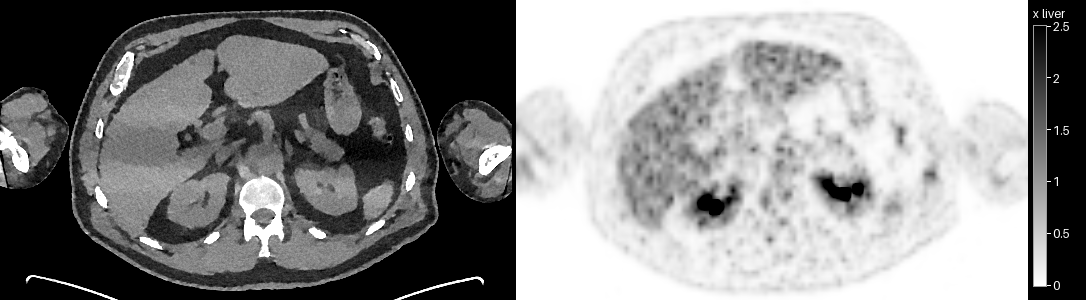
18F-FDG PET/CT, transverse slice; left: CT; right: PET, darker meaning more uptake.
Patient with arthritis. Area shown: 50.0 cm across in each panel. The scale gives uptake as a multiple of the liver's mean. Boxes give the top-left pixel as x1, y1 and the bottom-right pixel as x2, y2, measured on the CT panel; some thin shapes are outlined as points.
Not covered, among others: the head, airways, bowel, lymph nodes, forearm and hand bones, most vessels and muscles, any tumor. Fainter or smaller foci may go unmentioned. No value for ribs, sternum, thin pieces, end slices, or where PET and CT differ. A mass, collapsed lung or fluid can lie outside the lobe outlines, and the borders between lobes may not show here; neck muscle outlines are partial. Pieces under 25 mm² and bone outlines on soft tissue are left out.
The slice passes through the abdomen.
| Structure | Location | Uptake |
|---|---|---|
| left adrenal gland | x1=285 y1=143 x2=295 y2=156 | - |
| left kidney | x1=295 y1=164 x2=357 y2=214 | mean uptake 2.1 times the liver's |
| right kidney | x1=167 y1=173 x2=228 y2=228 | mean uptake 1.8 times the liver's |
| liver | outline 238,34 312,47 326,58 328,66 278,102 241,105 226,93 224,83 230,74 215,54 211,73 205,78 211,89 208,105 197,119 175,132 178,146 175,154 180,156 184,150 206,146 216,140 220,143 205,165 158,201 142,232 133,231 115,214 101,183 101,155 113,117 136,89 196,52 202,49 215,51 224,38 | mean uptake on this slice 1.0 times the whole liver's mean |
| pancreas | x1=304 y1=123 x2=344 y2=160 | mean uptake 0.6 times the liver's |
| spleen | x1=364 y1=184 x2=392 y2=219 | mean uptake 0.8 times the liver's |
| stomach | x1=324 y1=66 x2=361 y2=133 | mean uptake 0.5 times the liver's |
| aorta | x1=249 y1=143 x2=280 y2=172 | mean uptake 0.8 times the liver's |
| inferior vena cava | x1=215 y1=143 x2=235 y2=163 | - |
| portal and splenic vein | x1=201 y1=121 x2=226 y2=139 and x1=295 y1=130 x2=304 y2=142 | mean uptake 0.6 times the liver's |
| left deep back muscles | x1=272 y1=228 x2=351 y2=266 | mean uptake 0.2 times the liver's |
| right deep back muscles | x1=177 y1=233 x2=257 y2=269 | mean uptake 0.2 times the liver's |
| right psoas | x1=232 y1=201 x2=239 y2=217 | - |
| left humerus | x1=479 y1=144 x2=511 y2=174 | mean uptake 0.2 times the liver's |
| right humerus | x1=0 y1=129 x2=29 y2=172 | mean uptake 0.3 times the liver's |
| vertebrae (parts of two levels) | x1=241 y1=178 x2=284 y2=240 and x1=250 y1=223 x2=277 y2=257 | mean uptake 0.7 times the liver's |
| right ribs | x1=111 y1=84 x2=122 y2=94 and x1=95 y1=118 x2=102 y2=137 and x1=95 y1=187 x2=106 y2=206 and x1=204 y1=232 x2=219 y2=243 and x1=140 y1=236 x2=160 y2=247 | - |
| left ribs | x1=391 y1=78 x2=402 y2=100 and x1=406 y1=125 x2=411 y2=140 and x1=406 y1=171 x2=414 y2=189 and x1=366 y1=219 x2=384 y2=234 and x1=308 y1=228 x2=325 y2=238 | - |
Increased uptake in or close to the left kidney lies at x1=304 y1=177 x2=348 y2=201; peak over 2.5 x liver, where the scale ends. Increased uptake in or close to the right kidney lies at x1=181 y1=193 x2=218 y2=216; peak over 2.5 x liver, where the scale ends.